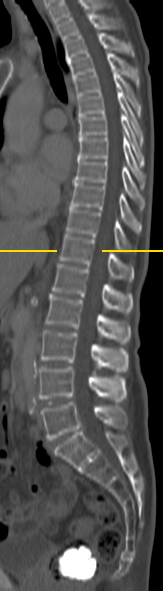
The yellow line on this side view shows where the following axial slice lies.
The slice is at T12.
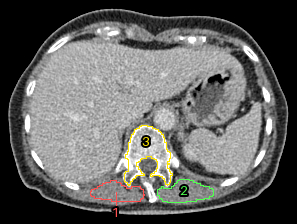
Transverse CT slice, soft-tissue window.
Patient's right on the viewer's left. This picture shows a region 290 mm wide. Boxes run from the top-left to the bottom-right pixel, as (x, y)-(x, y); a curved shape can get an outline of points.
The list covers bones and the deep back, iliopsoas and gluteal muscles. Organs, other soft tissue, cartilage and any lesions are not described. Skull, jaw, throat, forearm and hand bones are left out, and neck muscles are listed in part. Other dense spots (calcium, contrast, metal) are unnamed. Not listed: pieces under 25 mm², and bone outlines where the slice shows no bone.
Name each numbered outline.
1: right paraspinal muscles
2: left paraspinal muscles
3: T12
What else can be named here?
Part of T11: (144, 183)-(155, 201)
Left rib 7: (244, 46)-(257, 59)
Left rib 8: (262, 88)-(269, 101)
Left rib 9: (267, 119)-(270, 133)
Left rib 10: (254, 151)-(264, 165)
Left rib 11: (222, 177)-(237, 184)
Left rib 12: (172, 158)-(178, 166)
Right rib 7: (50, 37)-(67, 50)
Right rib 8: (27, 80)-(35, 93)
Right rib 9: (25, 116)-(29, 130)
Right rib 10: (31, 151)-(43, 167)
Right rib 11: (65, 182)-(76, 188)
Right rib 12: (117, 160)-(125, 169)